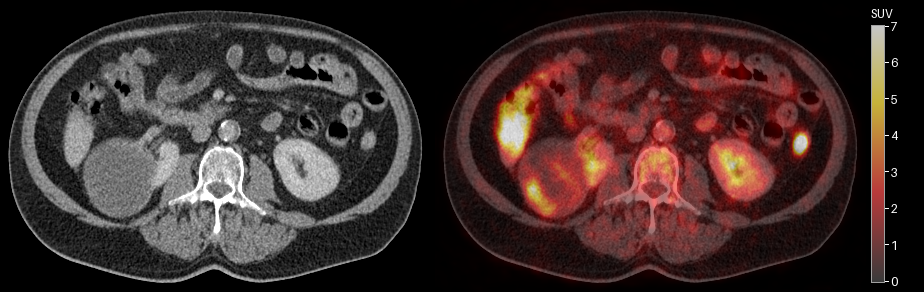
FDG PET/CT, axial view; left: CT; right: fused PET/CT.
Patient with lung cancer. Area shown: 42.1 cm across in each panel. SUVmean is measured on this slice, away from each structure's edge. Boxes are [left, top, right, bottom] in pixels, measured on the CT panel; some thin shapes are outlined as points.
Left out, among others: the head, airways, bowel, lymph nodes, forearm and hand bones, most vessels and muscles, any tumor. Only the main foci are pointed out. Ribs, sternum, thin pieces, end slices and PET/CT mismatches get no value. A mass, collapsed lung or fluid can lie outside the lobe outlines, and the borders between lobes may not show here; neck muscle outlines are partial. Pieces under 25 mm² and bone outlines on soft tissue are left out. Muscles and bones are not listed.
The slice passes through the abdomen.
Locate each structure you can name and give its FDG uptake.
[{"structure": "left kidney", "location": "[273, 140, 339, 200]", "uptake": "SUVmean 3.0"}, {"structure": "right kidney", "location": "[84, 127, 178, 199]", "uptake": "SUVmean 2.4"}, {"structure": "liver", "location": "[64, 115, 92, 165] and [98, 200, 111, 212] and [113, 204, 120, 208]", "uptake": "no mean, as the focus overlaps it"}, {"structure": "aorta", "location": "[218, 120, 238, 140]", "uptake": "SUVmean 2.4"}, {"structure": "inferior vena cava", "location": "[192, 124, 211, 142]", "uptake": "SUVmean 1.8"}]
On PET there is increased uptake at [285, 150, 310, 185], in or next to the left kidney (peak SUV 6.8 in this picture). On PET there is increased uptake at [92, 181, 115, 211] and [150, 152, 164, 174], in or next to the right kidney (highest among them: peak SUV 6.9 in this picture).
An area of increased uptake lies at the edge of the liver, covering [62, 88, 95, 154]; peak above SUV 7, the top of the scale. Focal uptake in the spine, at [224, 153, 231, 160]: peak SUV 4.5 in this picture. A focus of increased uptake lies in the spine, at [215, 156, 220, 164]; peak SUV 4.2 in this picture.
Further areas of uptake in the abdomen or pelvis: [358, 133, 372, 154]; peak above SUV 7, the top of the scale.